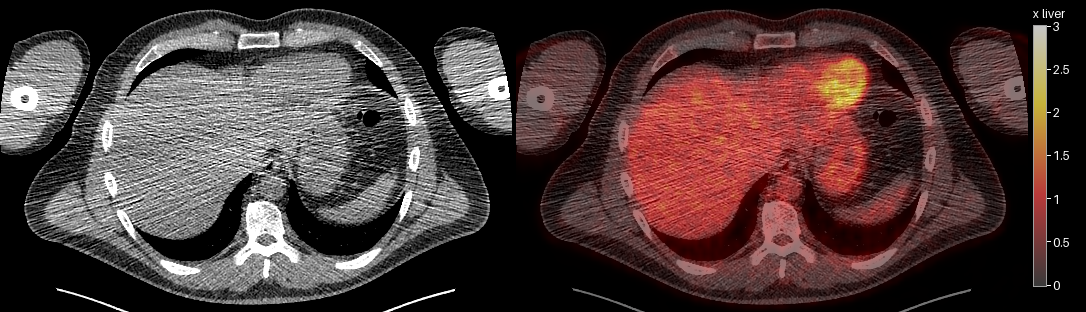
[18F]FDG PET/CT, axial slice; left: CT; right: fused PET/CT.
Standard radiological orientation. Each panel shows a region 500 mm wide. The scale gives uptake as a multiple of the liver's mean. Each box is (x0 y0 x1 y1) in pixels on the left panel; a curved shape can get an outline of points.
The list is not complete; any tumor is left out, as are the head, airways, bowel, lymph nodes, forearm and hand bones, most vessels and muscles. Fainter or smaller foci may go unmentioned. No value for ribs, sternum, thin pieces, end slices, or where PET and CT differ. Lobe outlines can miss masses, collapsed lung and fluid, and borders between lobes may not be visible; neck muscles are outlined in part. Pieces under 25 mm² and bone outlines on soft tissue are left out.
Level of the lung bases and upper abdomen.
Structures:
Liver: (113 64 300 237); mean uptake on this slice 1.0 times the whole liver's mean
Left lower lobe: outline 290,181 294,181 304,206 316,218 335,226 358,226 372,221 401,198 401,205 387,231 370,248 358,254 324,254 305,243 292,226 287,214; mean uptake 0.3 times the liver's
Right lower lobe: outline 249,175 249,186 241,196 237,229 217,254 203,260 175,260 156,251 138,231 167,239 191,238 205,232 218,218 222,204 236,184; mean uptake 0.4 times the liver's
Right middle lobe: outline 178,49 206,50 209,54 161,66 132,88 133,81 150,63
Left upper lobe: (367 60 393 94)
Spleen: (321 175 393 220); mean uptake 0.5 times the liver's
Stomach: (299 116 347 194); mean uptake 0.9 times the liver's
Myocardium: (314 57 350 100); mean uptake 1.9 times the liver's
Right ventricle: (255 54 327 86); mean uptake 0.9 times the liver's
Aorta: (261 175 286 200); mean uptake 0.8 times the liver's
Inferior vena cava: (235 158 260 175); mean uptake 0.9 times the liver's
Left deep back muscles: (272 256 327 283); mean uptake 0.3 times the liver's
Right deep back muscles: (204 256 262 284); mean uptake 0.3 times the liver's
Left humerus: (488 76 509 99); mean uptake 0.2 times the liver's
Right humerus: (10 86 38 111); mean uptake 0.2 times the liver's
Sternum: (238 33 279 48)
Vertebrae (parts of two levels): (234 202 299 264) and (263 259 268 277); mean uptake 0.6 times the liver's
Right ribs: (135 56 150 70) and (103 124 111 150) and (104 174 116 195) and (118 210 134 238) and (161 261 199 273)
Left ribs: (355 42 380 66) and (405 99 414 124) and (409 148 419 170) and (400 193 411 220) and (337 250 377 267)